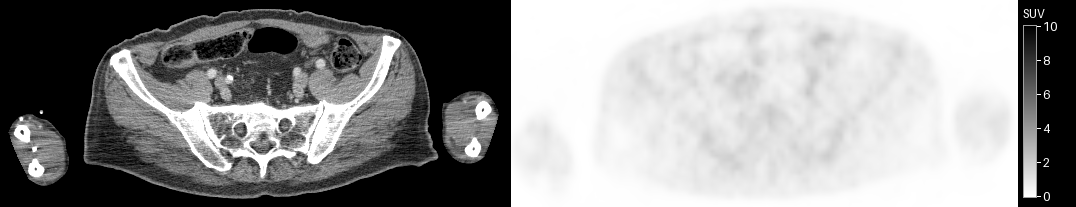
[18F]FDG PET/CT, axial view; left: CT; right: PET, darker meaning more uptake.
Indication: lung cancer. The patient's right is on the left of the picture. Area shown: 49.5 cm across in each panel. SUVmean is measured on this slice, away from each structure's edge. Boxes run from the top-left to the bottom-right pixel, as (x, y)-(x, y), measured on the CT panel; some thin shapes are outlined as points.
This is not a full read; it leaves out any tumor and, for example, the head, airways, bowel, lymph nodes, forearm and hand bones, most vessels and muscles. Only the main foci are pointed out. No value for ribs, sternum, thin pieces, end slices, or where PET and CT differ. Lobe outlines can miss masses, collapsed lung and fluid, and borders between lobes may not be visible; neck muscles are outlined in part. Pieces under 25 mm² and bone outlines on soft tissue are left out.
Pelvis.
Left iliac artery at (316, 58)-(325, 68). Right iliac artery: (207, 69)-(215, 77). Left iliac vein at (293, 74)-(308, 94). The right iliac vein is at (215, 75)-(225, 88). The left paraspinal muscles are at (269, 160)-(295, 181), mean SUV 1.0. Right paraspinal muscles (230, 160)-(257, 181): mean SUV 0.9. Left gluteus maximus outline (386, 129) (391, 129) (392, 141) (385, 150) (331, 176) (315, 179) (309, 176) (310, 171) (328, 162) (333, 155): mean SUV 0.7. Right gluteus maximus, outline (135, 134) (145, 135) (164, 148) (191, 158) (209, 172) (211, 179) (198, 181) (141, 156) (129, 142) (130, 135), mean SUV 0.8. Left gluteus medius outline (403, 60) (412, 74) (412, 94) (405, 113) (375, 125) (349, 141) (341, 141) (347, 126) (392, 87): mean SUV 0.8. The right gluteus medius is at outline (110, 81) (117, 83) (136, 105) (180, 132) (185, 145) (175, 147) (149, 131) (118, 124) (107, 107) (106, 91), mean SUV 0.7. The left gluteus minimus is at outline (392, 66) (395, 66) (395, 73) (388, 90) (379, 99) (363, 107) (364, 103) (383, 84) (384, 78). Right gluteus minimus: (122, 85)-(149, 108). Left iliopsoas muscle (309, 49)-(380, 102): mean SUV 0.9. Right iliopsoas muscle, (139, 71)-(211, 108), mean SUV 0.9. Left iliac bone outline (384, 35) (397, 38) (399, 45) (392, 52) (382, 84) (349, 115) (331, 150) (320, 161) (310, 162) (307, 154) (313, 132) (323, 116) (324, 101) (330, 105) (343, 105) (369, 84) (381, 62): mean SUV 1.4. Right iliac bone, outline (122, 49) (128, 49) (143, 85) (164, 105) (183, 112) (191, 109) (196, 101) (200, 103) (198, 113) (209, 141) (228, 168) (218, 170) (204, 164) (193, 153) (178, 126) (163, 111) (132, 90) (110, 60), mean SUV 1.4. The sacrum is at (199, 105)-(322, 174), mean SUV 1.1.